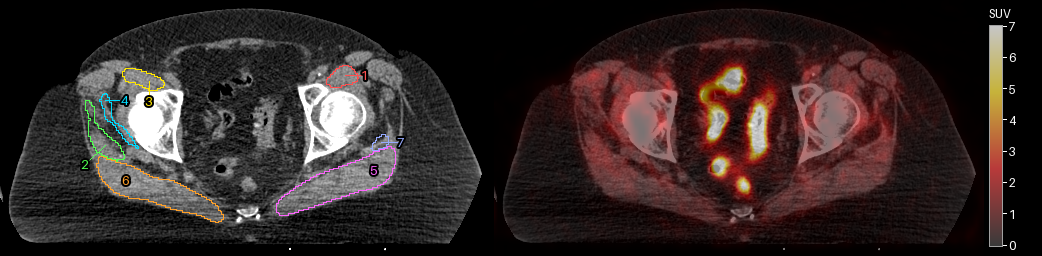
PET/CT with FDG, axial slice; left: CT; right: fused PET/CT.
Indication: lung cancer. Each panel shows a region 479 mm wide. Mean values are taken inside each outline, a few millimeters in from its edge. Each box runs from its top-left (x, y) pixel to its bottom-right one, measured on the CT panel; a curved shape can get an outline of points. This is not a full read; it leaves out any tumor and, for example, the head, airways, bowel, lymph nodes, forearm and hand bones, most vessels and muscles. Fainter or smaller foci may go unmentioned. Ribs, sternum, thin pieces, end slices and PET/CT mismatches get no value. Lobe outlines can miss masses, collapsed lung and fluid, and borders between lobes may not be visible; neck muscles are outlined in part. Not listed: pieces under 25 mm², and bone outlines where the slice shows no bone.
The slice passes through the pelvis.
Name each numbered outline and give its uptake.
1: left iliopsoas muscle, mean SUV 1.0
2: right gluteus medius, mean SUV 1.2
3: right iliopsoas muscle, mean SUV 1.1
4: right gluteus minimus
5: left gluteus maximus, mean SUV 0.9
6: right gluteus maximus, mean SUV 0.8
7: left gluteus medius
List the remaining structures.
Left external iliac or femoral artery: (316, 65) to (326, 75)
Right external iliac or femoral artery: (164, 73) to (172, 81)
Left external iliac or femoral vein: (307, 71) to (315, 81)
Right external iliac or femoral vein: (170, 76) to (180, 87)
Left pelvic bone around the acetabulum: (298, 83) to (348, 164); mean SUV 0.9
Right iliac bone and acetabulum: (132, 89) to (183, 161); mean SUV 1.0
Sacrum: (238, 206) to (258, 221)
Left femur: (319, 90) to (366, 138); mean SUV 0.7
Right femur: (126, 101) to (164, 136); mean SUV 0.4
There is also increased uptake at (245, 179) to (254, 191) (peak above the display maximum of SUV 7), outside the named organs. Uptake is also increased at (255, 104) to (272, 156), (213, 106) to (232, 139), (222, 68) to (247, 91), (218, 158) to (232, 175) and (206, 89) to (213, 99) (highest among them: peak above the display maximum of SUV 7).